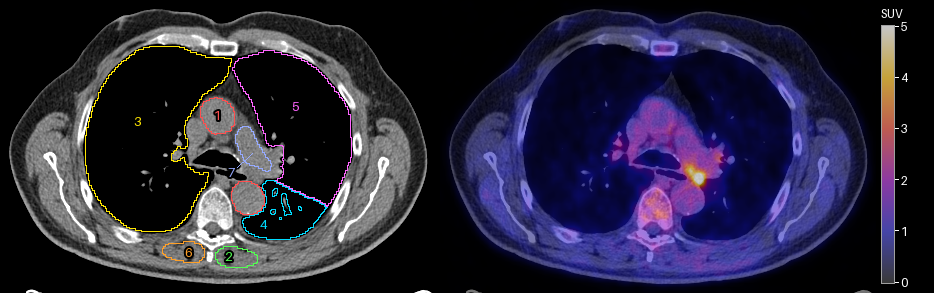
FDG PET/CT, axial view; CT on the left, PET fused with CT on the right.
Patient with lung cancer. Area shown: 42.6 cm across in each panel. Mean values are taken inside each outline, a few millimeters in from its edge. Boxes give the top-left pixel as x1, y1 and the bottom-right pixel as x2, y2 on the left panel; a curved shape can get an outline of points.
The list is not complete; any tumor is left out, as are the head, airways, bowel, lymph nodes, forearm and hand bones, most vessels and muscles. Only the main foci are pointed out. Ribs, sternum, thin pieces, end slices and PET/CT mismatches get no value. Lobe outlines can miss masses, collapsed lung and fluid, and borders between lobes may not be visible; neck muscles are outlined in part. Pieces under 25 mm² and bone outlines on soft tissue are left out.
The slice passes through the chest.
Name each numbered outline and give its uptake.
1: aorta, SUVmean 1.7
2: left deep back muscles, SUVmean 1.2
3: right upper lobe, SUVmean 0.5
4: left lower lobe, SUVmean 0.7
5: left upper lobe, SUVmean 0.5
6: right deep back muscles, SUVmean 1.1
7: pulmonary artery, SUVmean 1.8
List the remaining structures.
Right lower lobe: x1=180 y1=207 x2=193 y2=225 and x1=206 y1=172 x2=211 y2=185
Left scapula: outline 381,157 385,157 388,164 373,198 360,217 348,226 340,240 339,235 346,223 363,211 370,194 376,187 379,178 378,161
Right scapula: outline 47,152 53,153 56,158 56,169 62,180 65,201 74,217 92,234 93,241 89,240 86,232 67,210 60,195 59,181 55,171 44,157
Sternum: x1=210 y1=40 x2=237 y2=55
Vertebrae (parts of two levels): x1=185 y1=187 x2=233 y2=248 and x1=208 y1=252 x2=211 y2=260; SUVmean 2.3
Right ribs: x1=77 y1=101 x2=90 y2=145 and x1=81 y1=181 x2=91 y2=208 and x1=115 y1=228 x2=140 y2=242
Left ribs: x1=282 y1=41 x2=313 y2=63 and x1=339 y1=84 x2=354 y2=108 and x1=352 y1=134 x2=361 y2=156 and x1=329 y1=183 x2=348 y2=222 and x1=234 y1=231 x2=252 y2=244
A focus of increased uptake lies in the chest, left of the midline, next to the pulmonary artery and the aorta, at x1=246 y1=167 x2=265 y2=184; peak above SUV 5, the top of the scale.